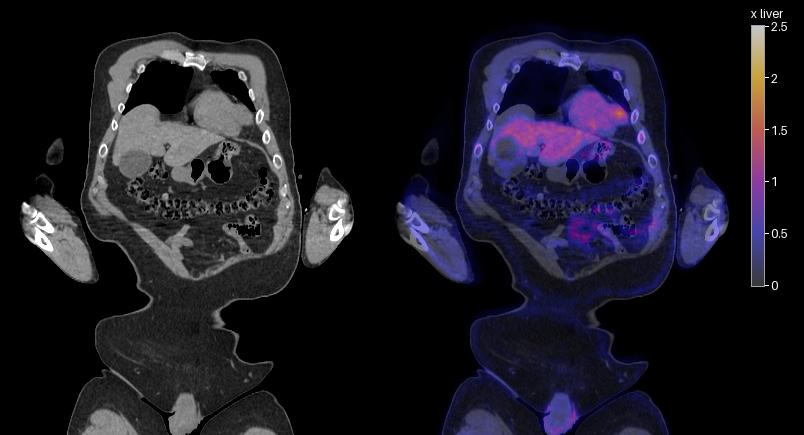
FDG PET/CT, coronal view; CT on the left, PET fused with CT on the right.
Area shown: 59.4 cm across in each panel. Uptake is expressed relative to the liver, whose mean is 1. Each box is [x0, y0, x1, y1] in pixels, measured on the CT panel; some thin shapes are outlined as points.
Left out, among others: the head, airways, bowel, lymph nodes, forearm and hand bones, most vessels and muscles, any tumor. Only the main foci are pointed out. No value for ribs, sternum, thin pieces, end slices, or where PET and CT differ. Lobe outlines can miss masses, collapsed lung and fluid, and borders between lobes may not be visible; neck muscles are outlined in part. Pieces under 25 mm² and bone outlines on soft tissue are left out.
The plane lies in the front part of the trunk.
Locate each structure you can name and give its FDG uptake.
| Structure | Location | Uptake |
|---|---|---|
| gallbladder | [119, 151, 151, 179] | mean uptake 0.3 times the liver's |
| liver | [113, 105, 223, 167] | mean uptake on this slice 0.8 times the whole liver's mean |
| right middle lobe | [125, 76, 186, 113] | mean uptake 0.1 times the liver's |
| left upper lobe | [211, 70, 252, 110] | mean uptake 0.2 times the liver's |
| right upper lobe | [143, 63, 191, 87] | mean uptake 0.1 times the liver's |
| stomach | [172, 141, 239, 185] | mean uptake 0.3 times the liver's |
| myocardium | [237, 107, 250, 123] | mean uptake 1.2 times the liver's |
| right ventricle | [193, 91, 240, 135] | mean uptake 0.8 times the liver's |
| left humerus | [338, 201, 342, 207] | - |
| right humerus | [24, 204, 36, 217] | - |
| sternum | [184, 53, 204, 69] | - |
| right ribs | [138, 66, 145, 72] and [127, 83, 131, 91] and [119, 104, 124, 112] and [112, 120, 117, 129] and [99, 145, 107, 156] | - |
| left ribs | [238, 72, 244, 78] and [248, 91, 253, 100] and [256, 110, 262, 123] and [262, 132, 269, 144] and [273, 155, 281, 167] | - |